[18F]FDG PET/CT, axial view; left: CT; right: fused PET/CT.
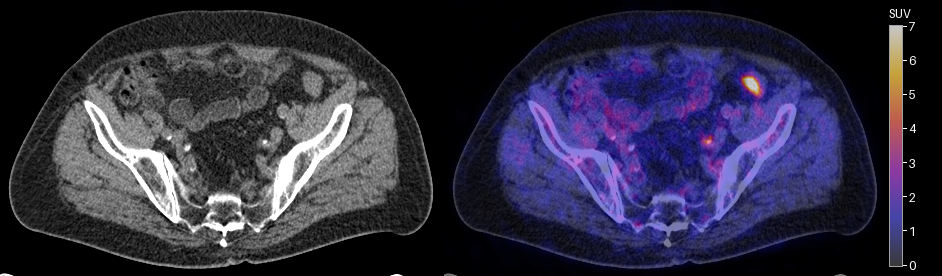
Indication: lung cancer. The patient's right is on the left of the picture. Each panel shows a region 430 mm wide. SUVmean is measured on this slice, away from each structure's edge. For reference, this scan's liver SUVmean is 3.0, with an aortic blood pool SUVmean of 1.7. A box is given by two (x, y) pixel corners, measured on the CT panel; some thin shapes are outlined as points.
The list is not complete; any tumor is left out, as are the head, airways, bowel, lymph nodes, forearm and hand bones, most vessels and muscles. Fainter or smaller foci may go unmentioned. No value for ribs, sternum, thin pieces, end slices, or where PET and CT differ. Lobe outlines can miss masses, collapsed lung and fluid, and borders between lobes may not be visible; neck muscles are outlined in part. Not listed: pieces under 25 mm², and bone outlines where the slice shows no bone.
The slice passes through the pelvis.
The left iliac artery is at (277, 105)-(287, 117). Right iliac artery: (162, 129)-(171, 139). Left iliac vein at (271, 126)-(282, 142). The right iliac vein is at (172, 131)-(182, 145). Left deep back muscles: (236, 231)-(256, 245). The right deep back muscles are at (192, 229)-(218, 244), SUVmean 1.0. Left gluteus maximus, outline (357, 180) (381, 185) (384, 189) (381, 199) (373, 204) (323, 214) (284, 238) (269, 238) (271, 229) (285, 215) (295, 211) (320, 189) (333, 183), SUVmean 0.8. Right gluteus maximus, (62, 186)-(182, 242), SUVmean 0.8. Left gluteus medius, (317, 108)-(393, 184), SUVmean 1.2. Right gluteus medius (55, 117)-(138, 190): SUVmean 1.2. Left gluteus minimus outline (363, 103) (372, 105) (373, 111) (361, 136) (332, 161) (320, 164) (320, 160) (342, 141) (353, 124) (354, 112): SUVmean 1.3. Right gluteus minimus outline (79, 108) (87, 115) (94, 136) (124, 167) (111, 164) (91, 150) (75, 121) (74, 112): SUVmean 1.1. The left iliopsoas is at (285, 82)-(355, 141), SUVmean 1.6. The right iliopsoas is at (91, 94)-(161, 147), SUVmean 1.7. The left ilium is at outline (345, 103) (350, 105) (352, 113) (344, 136) (319, 160) (307, 181) (276, 218) (280, 163) (294, 146) (322, 131) (334, 109), SUVmean 1.6. Right ilium, outline (86, 100) (104, 112) (114, 134) (123, 143) (161, 155) (175, 203) (175, 218) (168, 218) (151, 201) (134, 172) (100, 142) (86, 110), SUVmean 1.8. Sacrum, outline (165, 160) (184, 186) (187, 201) (202, 208) (209, 197) (216, 194) (235, 195) (245, 208) (256, 205) (265, 199) (276, 180) (275, 218) (265, 221) (259, 231) (245, 219) (242, 228) (225, 232) (225, 245) (220, 244) (223, 238) (221, 230) (203, 225) (192, 231) (184, 221) (177, 219) (176, 198), SUVmean 1.2.
Further areas of uptake in the abdomen or pelvis: (298, 77)-(315, 94); peak above SUV 7, the top of the scale.